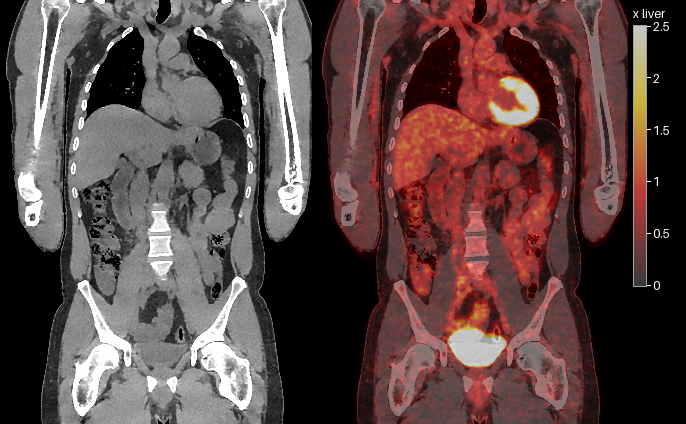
PET/CT with FDG, coronal reformat; CT on the left, PET fused with CT on the right.
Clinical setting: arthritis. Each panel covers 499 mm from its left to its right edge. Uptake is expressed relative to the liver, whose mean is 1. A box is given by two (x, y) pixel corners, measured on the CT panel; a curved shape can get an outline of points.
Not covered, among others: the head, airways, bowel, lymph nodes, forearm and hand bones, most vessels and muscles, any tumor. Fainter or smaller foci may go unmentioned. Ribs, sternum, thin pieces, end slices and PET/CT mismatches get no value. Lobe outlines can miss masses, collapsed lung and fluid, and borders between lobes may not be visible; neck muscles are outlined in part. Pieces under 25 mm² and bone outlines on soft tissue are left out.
The plane lies in the middle of the trunk.
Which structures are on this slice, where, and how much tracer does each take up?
Outlined structures:
Left adrenal gland: (177, 178)-(181, 185)
Urinary bladder: (133, 341)-(186, 364); peak above 2.5 times the liver's mean, the top of the scale
Gallbladder: (116, 159)-(122, 165)
Liver: (76, 104)-(197, 188); here 1.0 times the whole liver's mean
Right lower lobe: outline (90, 95) (137, 105) (132, 107) (123, 103) (108, 102) (98, 105) (87, 114) (86, 106)
Right middle lobe: (90, 75)-(144, 104); mean uptake 0.2 times the liver's
Left upper lobe: outline (190, 31) (204, 39) (209, 39) (219, 46) (223, 57) (229, 61) (232, 72) (237, 79) (237, 90) (240, 95) (239, 109) (242, 114) (243, 124) (238, 123) (237, 120) (231, 117) (224, 117) (224, 99) (220, 91) (215, 87) (210, 76) (203, 72) (196, 63) (188, 48) (187, 40); mean uptake 0.2 times the liver's
Right upper lobe: (96, 28)-(142, 75); mean uptake 0.2 times the liver's
Pancreas: (180, 160)-(203, 187); mean uptake 0.6 times the liver's
Stomach: (184, 129)-(221, 163); mean uptake 0.6 times the liver's
Left thyroid lobe: (171, 0)-(179, 15)
Right thyroid lobe: (151, 0)-(157, 9)
Myocardium: outline (190, 75) (199, 75) (206, 78) (215, 86) (219, 95) (219, 114) (217, 118) (206, 125) (180, 123) (173, 114) (175, 108) (186, 120) (204, 120) (214, 110) (214, 95) (211, 90) (201, 80) (185, 80); above 2.5 times the liver's mean, the top of the scale
Left atrium: (174, 95)-(178, 104)
Right atrium: (143, 81)-(170, 119); mean uptake 0.8 times the liver's
Left ventricle: (175, 81)-(213, 119); mean uptake 2.0 times the liver's
Aorta: (157, 166)-(172, 199) and (158, 39)-(179, 62) and (161, 75)-(177, 88) and (166, 160)-(170, 162); mean uptake 0.8 times the liver's
Left iliac artery: (177, 293)-(185, 315)
Right iliac artery: outline (143, 285) (148, 285) (144, 299) (135, 311) (134, 318) (130, 319) (136, 307) (136, 299) (138, 298) (141, 286)
Left iliac vein: (158, 276)-(174, 292) and (185, 318)-(193, 333)
Right iliac vein: (143, 266)-(151, 284) and (129, 319)-(134, 333); mean uptake 1.0 times the liver's
Inferior vena cava: (129, 170)-(148, 227); mean uptake 0.7 times the liver's
Portal and splenic vein: (127, 151)-(139, 163) and (147, 163)-(178, 165)
Pulmonary artery: (167, 53)-(187, 68); mean uptake 0.8 times the liver's
Left gluteus medius: (236, 291)-(258, 348); mean uptake 0.2 times the liver's
Right gluteus medius: (61, 300)-(82, 360); mean uptake 0.3 times the liver's
Left gluteus minimus: (227, 303)-(242, 350); mean uptake 0.2 times the liver's
Right gluteus minimus: (82, 296)-(93, 345); mean uptake 0.2 times the liver's
Left iliopsoas: (173, 233)-(231, 333); mean uptake 0.2 times the liver's
Right iliopsoas: (92, 243)-(142, 337); mean uptake 0.3 times the liver's
Left ilium and acetabulum: outline (236, 275) (244, 280) (245, 285) (235, 295) (230, 305) (228, 317) (221, 333) (223, 339) (221, 342) (207, 345) (204, 349) (197, 349) (195, 363) (191, 364) (191, 348) (194, 339) (210, 327) (224, 308) (226, 301) (230, 297) (232, 280); mean uptake 0.4 times the liver's
Left pubic bone: (166, 376)-(176, 390); mean uptake 0.5 times the liver's
Right ilium and acetabulum: outline (83, 279) (87, 280) (90, 297) (104, 323) (113, 334) (125, 339) (129, 344) (129, 364) (124, 363) (123, 354) (120, 350) (115, 350) (109, 345) (100, 343) (94, 324) (93, 311) (77, 285); mean uptake 0.4 times the liver's
Right pubic bone: (147, 375)-(156, 390)
Left clavicle: (222, 0)-(229, 2)
Right clavicle: (94, 0)-(103, 3)
Left femur: (201, 343)-(251, 409); mean uptake 0.2 times the liver's
Right femur: (72, 343)-(118, 415); mean uptake 0.3 times the liver's
Left humerus: outline (258, 0) (285, 0) (281, 19) (282, 49) (284, 50) (291, 109) (293, 110) (296, 126) (296, 138) (298, 139) (302, 185) (296, 195) (287, 198) (280, 198) (278, 195) (278, 189) (286, 182) (286, 151) (280, 99) (278, 98) (274, 50) (271, 30) (266, 16) (259, 7); mean uptake 0.1 times the liver's
Right humerus: outline (42, 0) (68, 0) (69, 7) (62, 18) (59, 32) (57, 33) (46, 108) (37, 141) (36, 154) (34, 154) (35, 99) (37, 98) (37, 75) (44, 30) (44, 20) (41, 12) and (18, 163)-(41, 200); mean uptake 0.2 times the liver's
Vertebrae (parts of three levels): (149, 210)-(168, 229) and (147, 235)-(172, 255) and (151, 260)-(171, 278); mean uptake 0.7 times the liver's
Right ribs: (122, 28)-(131, 37) and (107, 43)-(112, 50) and (93, 64)-(98, 73) and (85, 81)-(90, 92) and (82, 100)-(86, 110) and (79, 118)-(82, 129) and (73, 138)-(78, 149) and (70, 163)-(74, 174) and (72, 188)-(76, 197)
Left ribs: (193, 28)-(205, 38) and (216, 41)-(222, 48) and (230, 60)-(235, 68) and (236, 75)-(242, 84) and (241, 94)-(245, 104) and (244, 113)-(248, 127) and (247, 135)-(251, 147) and (249, 161)-(252, 173) and (246, 188)-(249, 198)
Increased uptake in or close to the urinary bladder lies at (132, 328)-(189, 365); peak above 2.5 times the liver's mean, the top of the scale. The bladder's uptake reaches beyond its CT outline.